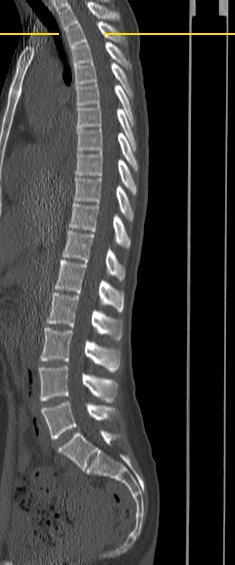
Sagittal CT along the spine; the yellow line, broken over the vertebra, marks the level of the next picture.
The line crosses the T3 vertebral body.
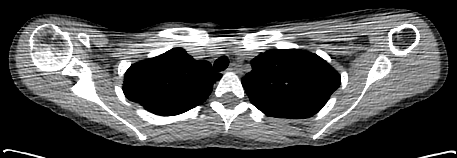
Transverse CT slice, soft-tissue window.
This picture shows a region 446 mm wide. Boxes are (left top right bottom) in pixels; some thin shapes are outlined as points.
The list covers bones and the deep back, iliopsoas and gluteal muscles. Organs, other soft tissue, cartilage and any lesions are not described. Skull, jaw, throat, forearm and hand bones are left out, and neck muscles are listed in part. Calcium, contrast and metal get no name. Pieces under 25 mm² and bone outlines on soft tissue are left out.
| Structure | Location |
|---|---|
| T3 vertebra | (215 72 244 97) and outline 211,103 221,105 226,111 233,111 237,106 238,108 245,106 245,110 238,113 226,128 225,120 221,114 211,107 |
| part of T4 | (251 114 259 121) and (238 103 245 107) |
| left 1st rib | (277 43 299 48) |
| left 2nd rib | (317 51 330 60) |
| left 3rd rib | (342 72 347 88) |
| left 4th rib | (317 98 334 117) and (247 103 263 118) |
| right 1st rib | (148 46 170 56) |
| right 2nd rib | (118 60 130 76) |
| right 3rd rib | (115 86 128 104) |
| right 4th rib | (137 108 199 124) |
| left clavicle | (243 31 283 49) |
| right clavicle | (158 28 208 45) |
| left humerus | (388 23 419 55) |
| right humerus | (30 24 72 71) |
| left scapula | outline 380,55 390,62 388,72 373,82 348,112 314,138 315,134 357,100 |
| right scapula | outline 72,57 90,63 98,97 144,135 143,139 99,104 71,90 77,79 62,74 62,69 and (78 34 88 46) |
| left deep back muscles | (232 115 259 134) |
| right deep back muscles | (194 112 222 133) |